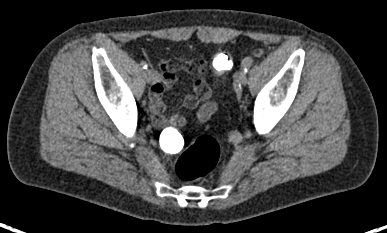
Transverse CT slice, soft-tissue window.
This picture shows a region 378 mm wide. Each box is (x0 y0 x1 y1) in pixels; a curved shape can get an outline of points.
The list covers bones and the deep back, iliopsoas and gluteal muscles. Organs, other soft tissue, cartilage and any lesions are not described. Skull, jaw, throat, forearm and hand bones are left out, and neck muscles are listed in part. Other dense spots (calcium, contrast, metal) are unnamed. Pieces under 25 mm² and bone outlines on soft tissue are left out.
The slice passes through the pelvis.
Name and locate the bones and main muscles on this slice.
Left ilium: (255 49 303 133). Right ilium: (92 47 137 136). Sacrum at (155 183 231 207). The left gluteus maximus is at outline 341,134 346,140 345,153 332,165 281,180 248,199 236,200 232,196 236,186 273,155 314,146. Right gluteus maximus: outline 45,123 51,124 68,140 80,141 131,164 151,183 154,199 142,199 114,183 52,162 42,150 41,132. Left gluteus medius at outline 321,55 331,60 337,72 338,90 343,100 340,122 321,139 273,148 273,141 318,100 315,67. Right gluteus medius at outline 61,54 72,57 71,91 75,102 91,120 92,128 114,142 108,143 87,134 67,136 59,133 48,120 45,107 50,72 53,61. The left gluteus minimus is at outline 310,55 317,57 314,94 297,119 284,123 301,90 304,64. Right gluteus minimus at outline 79,49 87,52 91,90 111,121 109,125 93,116 76,94 73,71. Left iliopsoas at outline 290,38 297,41 297,46 278,70 260,88 253,90 247,82 250,67 260,63. The right iliopsoas is at (98 37 144 93).